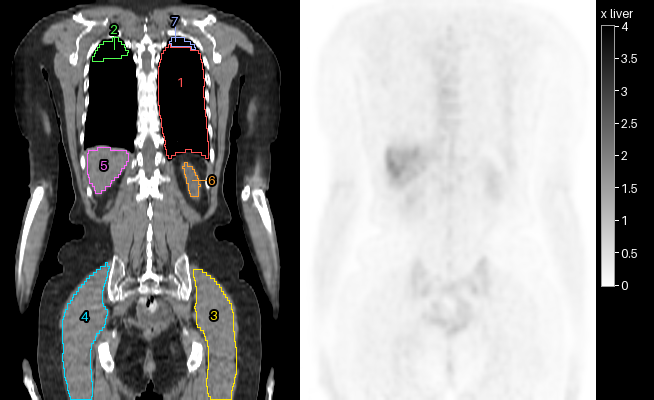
[18F]FDG PET/CT, coronal reformat; left: CT; right: PET, darker meaning more uptake.
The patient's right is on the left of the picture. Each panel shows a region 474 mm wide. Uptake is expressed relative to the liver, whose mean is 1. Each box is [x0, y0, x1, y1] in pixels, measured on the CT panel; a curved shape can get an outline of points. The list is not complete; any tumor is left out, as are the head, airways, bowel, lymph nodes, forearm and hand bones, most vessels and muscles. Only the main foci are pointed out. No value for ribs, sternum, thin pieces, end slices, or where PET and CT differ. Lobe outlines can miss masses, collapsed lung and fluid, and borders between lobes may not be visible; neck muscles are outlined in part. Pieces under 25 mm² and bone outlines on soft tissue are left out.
The plane lies in the back part of the trunk.
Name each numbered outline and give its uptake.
1: left lower lobe, mean uptake 0.3 times the liver's
2: right upper lobe, mean uptake 0.3 times the liver's
3: left gluteus maximus, mean uptake 0.2 times the liver's
4: right gluteus maximus, mean uptake 0.2 times the liver's
5: liver, here 1.1 times the whole liver's mean
6: left kidney
7: left upper lobe
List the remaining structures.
Right lower lobe: [84, 53, 136, 149]; mean uptake 0.3 times the liver's
Left deep back muscles: [153, 187, 185, 274] and [148, 19, 164, 40]; mean uptake 0.2 times the liver's
Right deep back muscles: [112, 191, 147, 274] and [125, 19, 143, 43]; mean uptake 0.3 times the liver's
Left ilium: [175, 256, 190, 299]; mean uptake 0.6 times the liver's
Left ischium: [188, 341, 201, 371]; mean uptake 0.3 times the liver's
Left hip bone: [184, 328, 187, 333]
Right ilium: [108, 256, 124, 299]; mean uptake 0.6 times the liver's
Right ischium: [98, 344, 113, 371]; mean uptake 0.3 times the liver's
Sacrum: [119, 269, 179, 299]; mean uptake 0.6 times the liver's
Left humerus: [243, 187, 249, 199]
Left scapula: outline 208,16 212,16 214,21 212,24 207,24 204,30 209,31 209,36 213,37 214,52 219,53 220,61 214,61 213,44 207,34 203,33 197,24 184,24 184,22 195,22 196,19 199,22 203,22
Right scapula: outline 74,16 81,16 81,18 83,19 83,21 84,22 105,22 105,24 94,24 93,25 93,27 91,28 91,30 89,30 88,31 88,33 84,33 83,34 83,36 81,36 80,37 80,40 78,41 78,43 77,44 77,61 75,62 75,65 72,65 72,62 70,61 70,56 72,55 72,53 75,53 76,52 76,50 77,49 77,41 78,40 78,37 79,37 80,36 80,34 82,34 83,33 83,31 85,30 85,25 84,24 81,24 81,22 80,21 74,21
Vertebrae (parts of 15 levels): [144, 25, 146, 30] and [141, 34, 151, 46] and [132, 44, 144, 52] and [148, 44, 160, 52] and [138, 56, 141, 71] and [152, 56, 154, 68] and [138, 72, 154, 86] and [138, 87, 155, 99] and [138, 103, 157, 118] and [138, 119, 157, 133] and [136, 134, 145, 146] and [152, 134, 159, 146] and [138, 153, 142, 165] and [155, 153, 160, 165] and [127, 169, 168, 199] and [136, 194, 139, 199] and [159, 194, 162, 199] and [147, 203, 151, 218] and [147, 225, 151, 240] and [147, 244, 151, 255] and [147, 259, 151, 268]; mean uptake 0.7 times the liver's
Right ribs: [111, 31, 120, 36] and [126, 41, 131, 46] and [87, 44, 96, 58] and [133, 53, 137, 61] and [84, 66, 88, 77] and [136, 69, 137, 74] and [84, 78, 88, 93] and [85, 97, 88, 105] and [82, 112, 85, 124] and [81, 134, 83, 143] and [81, 156, 84, 168] and [133, 156, 136, 165] and [87, 187, 90, 196]
Left ribs: [168, 31, 180, 36] and [190, 37, 201, 49] and [160, 41, 165, 46] and [155, 53, 159, 61] and [203, 56, 208, 68] and [155, 69, 157, 77] and [205, 75, 209, 86] and [205, 91, 208, 99] and [207, 106, 209, 118] and [209, 125, 211, 133] and [161, 137, 162, 143] and [210, 150, 213, 161] and [162, 156, 165, 165] and [206, 178, 209, 186]